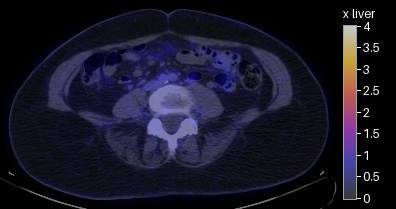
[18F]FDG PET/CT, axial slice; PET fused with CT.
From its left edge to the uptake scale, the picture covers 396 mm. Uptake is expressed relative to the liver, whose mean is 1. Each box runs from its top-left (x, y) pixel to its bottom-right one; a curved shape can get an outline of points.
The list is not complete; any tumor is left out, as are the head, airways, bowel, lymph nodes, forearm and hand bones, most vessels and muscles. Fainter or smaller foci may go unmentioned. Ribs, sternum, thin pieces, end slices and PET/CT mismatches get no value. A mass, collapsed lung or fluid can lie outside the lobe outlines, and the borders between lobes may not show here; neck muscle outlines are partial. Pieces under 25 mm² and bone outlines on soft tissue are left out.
Abdomen.
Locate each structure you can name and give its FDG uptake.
Left common iliac artery at (169, 73) to (177, 81). Right common iliac artery: (160, 75) to (166, 82). The inferior vena cava is at (147, 81) to (159, 89). Left deep back muscles (179, 132) to (231, 164): mean uptake 0.3 times the liver's. Right deep back muscles (106, 132) to (165, 166): mean uptake 0.2 times the liver's. Left psoas (191, 84) to (220, 115): mean uptake 0.3 times the liver's. The right psoas is at (114, 89) to (145, 118), mean uptake 0.4 times the liver's. Vertebrae (parts of two levels) at (149, 85) to (186, 110) and (162, 109) to (177, 112) and (182, 118) to (197, 133) and (147, 119) to (160, 133) and outline (158, 125) (169, 136) (177, 133) (183, 125) (188, 127) (191, 133) (178, 137) (172, 151) (166, 139) (152, 133).